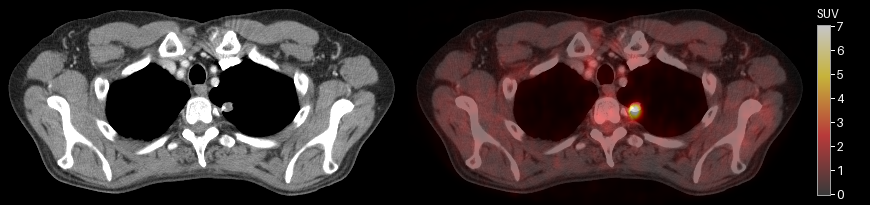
PET/CT with FDG, axial slice; CT on the left, PET fused with CT on the right.
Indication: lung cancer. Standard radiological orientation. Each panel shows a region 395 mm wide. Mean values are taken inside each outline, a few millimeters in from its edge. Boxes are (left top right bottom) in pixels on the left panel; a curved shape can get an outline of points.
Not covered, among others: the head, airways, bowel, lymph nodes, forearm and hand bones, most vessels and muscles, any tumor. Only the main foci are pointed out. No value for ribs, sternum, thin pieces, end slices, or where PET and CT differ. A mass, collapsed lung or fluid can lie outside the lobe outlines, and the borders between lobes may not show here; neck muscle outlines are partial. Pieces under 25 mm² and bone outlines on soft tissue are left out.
The slice passes through the chest.
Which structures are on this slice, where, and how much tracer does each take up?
Structures:
Left upper lobe: (210 61 297 135); SUVmean about 0.4
Right upper lobe: (107 65 189 140); SUVmean about 0.4
Left deep back muscles: (207 142 240 164); SUVmean about 0.7
Right deep back muscles: (162 142 195 166); SUVmean about 0.7
Left clavicle: (216 31 241 55); SUVmean about 0.7
Right clavicle: (158 33 184 56); SUVmean about 0.8
Left scapula: outline 341,98 353,106 338,123 332,149 336,169 331,172 324,169 324,147 315,143 296,157 291,176 286,180 286,169 292,158 326,127 331,106; SUVmean about 1.0
Right scapula: outline 54,95 68,102 73,125 107,161 111,172 109,178 95,150 80,141 71,147 72,164 63,167 58,163 65,152 65,140 61,115 48,104 48,99; SUVmean about 0.9
Vertebrae (parts of two levels): (187 98 210 123) and outline 213,128 218,132 207,141 204,147 204,166 202,166 199,163 195,145 182,133 184,130 200,138 205,133 212,132 and (221 135 234 146) and (168 142 175 147); SUVmean about 1.7
Right ribs: (122 58 149 75) and (96 79 107 98) and (98 121 115 140) and (141 139 164 152)
Left ribs: (248 50 278 69) and (295 73 307 94) and (295 107 307 126) and (214 109 218 115) and (237 135 272 146)
Focal uptake in the left lung field, in or next to the left upper lobe, at (218 103 234 120): peak over SUV 7, where the scale ends.